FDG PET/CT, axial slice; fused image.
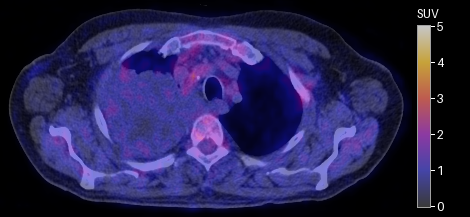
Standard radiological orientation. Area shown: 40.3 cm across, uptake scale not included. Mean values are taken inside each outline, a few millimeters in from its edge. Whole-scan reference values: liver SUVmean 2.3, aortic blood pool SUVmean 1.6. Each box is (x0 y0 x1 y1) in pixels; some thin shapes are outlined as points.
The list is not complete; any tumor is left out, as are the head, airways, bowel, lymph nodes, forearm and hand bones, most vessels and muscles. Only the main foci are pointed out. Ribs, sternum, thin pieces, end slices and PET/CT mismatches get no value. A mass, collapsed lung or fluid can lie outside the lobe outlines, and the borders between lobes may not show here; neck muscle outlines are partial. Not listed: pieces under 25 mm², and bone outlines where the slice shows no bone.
Level of the thoracic inlet.
Structures:
Left upper lobe: (221 63 300 153); SUVmean 0.6, well below the liver
Right upper lobe: (125 52 172 71)
Left deep back muscles: (211 160 244 185); SUVmean 0.9
Right deep back muscles: (168 160 201 185); SUVmean 0.8
Left scapula: outline 352,126 354,134 338,143 337,154 326,172 325,187 318,189 319,176 308,170 289,174 276,171 315,168 331,154 336,130; SUVmean 1.0
Right scapula: outline 51,126 68,129 73,151 91,169 105,173 129,169 136,177 128,173 102,176 94,180 93,187 85,188 81,184 81,165 71,156 66,140 50,133; SUVmean 1.1
Sternum: (173 30 237 51)
Vertebra: (191 115 223 145) and (187 147 227 168); SUVmean 1.7
Right ribs: (119 43 147 63) and (159 47 164 56) and (96 109 110 140) and (130 154 175 169)
Left ribs: (245 43 263 63) and (290 72 309 102) and (284 130 303 151) and (240 156 263 164)